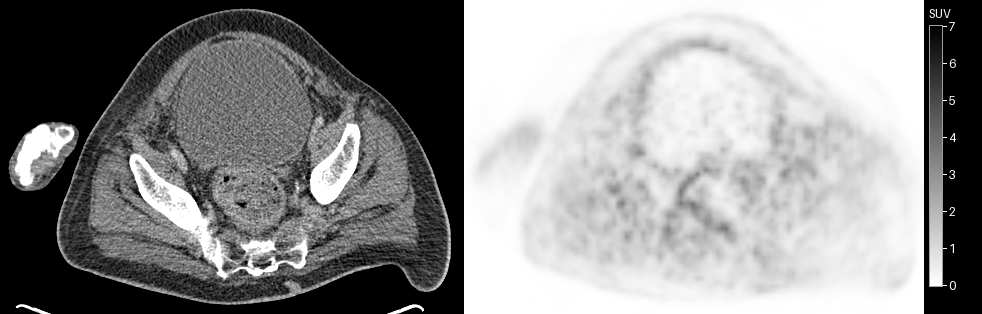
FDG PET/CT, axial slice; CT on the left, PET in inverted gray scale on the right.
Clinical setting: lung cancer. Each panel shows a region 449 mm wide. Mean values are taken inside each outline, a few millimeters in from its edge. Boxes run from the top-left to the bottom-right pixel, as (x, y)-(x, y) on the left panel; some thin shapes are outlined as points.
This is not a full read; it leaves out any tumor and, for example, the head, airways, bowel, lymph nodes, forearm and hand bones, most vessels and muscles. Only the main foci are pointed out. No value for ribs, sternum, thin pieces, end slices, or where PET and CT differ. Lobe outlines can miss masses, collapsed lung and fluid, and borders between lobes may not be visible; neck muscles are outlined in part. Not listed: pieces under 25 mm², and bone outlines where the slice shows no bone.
The slice passes through the pelvis.
[{"structure": "left external iliac artery", "location": "(316, 116)-(324, 126)"}, {"structure": "right external iliac artery", "location": "(169, 147)-(178, 156)"}, {"structure": "left external iliac vein", "location": "(308, 123)-(318, 147)"}, {"structure": "right external iliac vein", "location": "(176, 154)-(187, 172)"}, {"structure": "left gluteus maximus", "location": "(308, 205)-(415, 266)", "uptake": "SUVmean 0.8"}, {"structure": "right gluteus maximus", "location": "(96, 234)-(218, 279)", "uptake": "SUVmean 1.1"}, {"structure": "left gluteus medius", "location": "(339, 120)-(405, 218)", "uptake": "SUVmean 1.2"}, {"structure": "right gluteus medius", "location": "(91, 160)-(155, 232) and (163, 234)-(175, 239)", "uptake": "SUVmean 1.4"}, {"structure": "left gluteus minimus", "location": "outline (368, 120) (372, 122) (375, 134) (372, 169) (355, 190) (346, 193) (346, 187) (360, 166) (363, 125)", "uptake": "SUVmean 1.1"}, {"structure": "right gluteus minimus", "location": "outline (117, 151) (124, 159) (136, 193) (168, 222) (151, 218) (125, 198) (112, 170) (112, 156)", "uptake": "SUVmean 1.4"}, {"structure": "left iliopsoas", "location": "(310, 105)-(353, 161)", "uptake": "SUVmean 1.5"}, {"structure": "right iliopsoas", "location": "(131, 136)-(179, 184)", "uptake": "SUVmean 1.1"}, {"structure": "left ilium", "location": "(311, 123)-(359, 204)", "uptake": "SUVmean 1.7"}, {"structure": "right ilium", "location": "outline (132, 153) (141, 156) (166, 182) (190, 194) (207, 222) (205, 230) (210, 236) (207, 253) (203, 252) (199, 239) (192, 232) (180, 227) (143, 198) (129, 164)", "uptake": "SUVmean 1.7"}, {"structure": "sacrum", "location": "(213, 240)-(307, 276)", "uptake": "SUVmean 1.3"}]